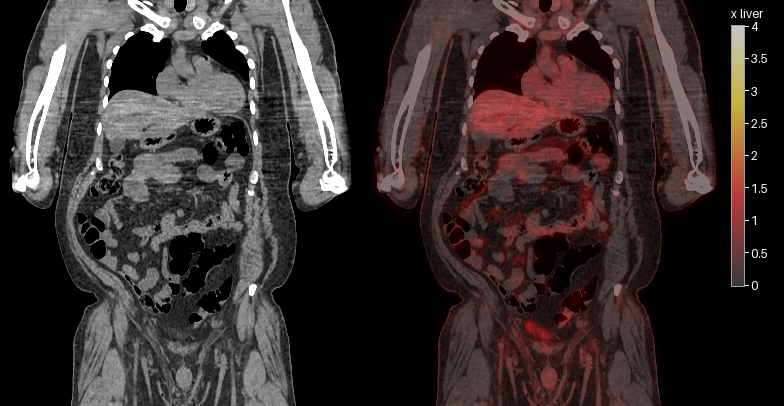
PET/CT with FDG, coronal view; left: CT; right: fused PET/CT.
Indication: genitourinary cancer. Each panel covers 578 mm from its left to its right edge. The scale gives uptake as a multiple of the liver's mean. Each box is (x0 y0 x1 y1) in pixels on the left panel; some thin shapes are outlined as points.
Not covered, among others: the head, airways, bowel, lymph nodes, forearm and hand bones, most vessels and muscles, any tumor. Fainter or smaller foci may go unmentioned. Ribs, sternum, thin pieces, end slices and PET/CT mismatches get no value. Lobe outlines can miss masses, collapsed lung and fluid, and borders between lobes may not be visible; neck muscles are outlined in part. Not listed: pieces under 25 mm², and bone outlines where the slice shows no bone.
The plane lies in the front part of the trunk.
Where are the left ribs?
At (209 22 222 36) and (227 32 237 39) and (236 45 247 53) and (248 59 253 68) and (250 78 254 88) and (251 103 254 113) and (253 132 257 144) and (251 171 257 182).
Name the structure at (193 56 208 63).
Pulmonary artery.
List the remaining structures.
Left ventricle: (213 78 239 109); about 0.8 x liver
Right lobe of the thyroid: (165 0 173 11)
Right ventricle: (173 63 214 109); about 0.8 x liver
Gallbladder: (109 138 124 153); about 0.3 x liver
Right clavicle: outline 128,0 141,1 151,12 168,18 167,27 161,27 141,12 136,11; about 0.3 x liver
Right femoral artery: (135 343 137 348)
Left lobe of the thyroid: (186 0 195 11)
Upper lobe of the left lung: (201 34 247 80); about 0.2 x liver
Right ribs: (141 23 156 33) and (125 32 132 39) and (114 45 118 53) and (107 60 112 68) and (104 76 108 85) and (104 95 107 106) and (98 123 101 134) and (96 158 99 169)
Heart muscle: (203 72 244 112); about 0.7 x liver
Upper lobe of the right lung: (112 34 170 68); about 0.2 x liver
Left iliopsoas muscle: (238 302 251 338); about 0.2 x liver
Left iliac bone: (249 284 255 295)
Liver: (104 91 203 140); here 1.0 times the whole liver's mean
Left clavicle: (193 16 203 28) and (226 0 231 2); about 0.6 x liver
Left humerus: outline 282,0 288,0 293,25 307,51 317,90 321,95 333,126 336,160 332,168 337,174 333,182 323,181 324,171 328,168 324,156 323,142 311,98 299,68; about 0.2 x liver
Stomach with its contents: (190 116 219 137) and (140 132 176 150); about 0.5 x liver
Right atrium: (156 66 179 96); about 0.8 x liver
Aorta: (172 51 191 77); about 0.6 x liver
Middle lobe of the right lung: (109 66 163 97); about 0.2 x liver
Right humerus: outline 64,43 65,50 61,68 37,142 36,168 38,181 33,187 29,187 24,178 29,170 26,156 29,123 43,90 53,54; about 0.2 x liver